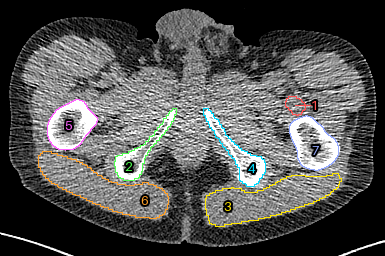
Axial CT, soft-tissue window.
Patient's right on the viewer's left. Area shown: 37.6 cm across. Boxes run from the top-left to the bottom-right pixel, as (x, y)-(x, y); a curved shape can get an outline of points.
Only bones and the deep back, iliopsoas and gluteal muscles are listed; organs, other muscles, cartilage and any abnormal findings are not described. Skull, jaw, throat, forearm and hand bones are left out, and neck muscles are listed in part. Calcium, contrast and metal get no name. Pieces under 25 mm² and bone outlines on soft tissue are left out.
Pelvic level.
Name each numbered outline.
1: left iliopsoas
2: right inferior pubic (ischiopubic) ramus and ischium
3: left gluteus maximus
4: left inferior pubic (ischiopubic) ramus and ischium
5: right femur
6: right gluteus maximus
7: left femur